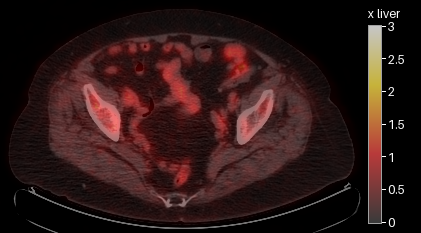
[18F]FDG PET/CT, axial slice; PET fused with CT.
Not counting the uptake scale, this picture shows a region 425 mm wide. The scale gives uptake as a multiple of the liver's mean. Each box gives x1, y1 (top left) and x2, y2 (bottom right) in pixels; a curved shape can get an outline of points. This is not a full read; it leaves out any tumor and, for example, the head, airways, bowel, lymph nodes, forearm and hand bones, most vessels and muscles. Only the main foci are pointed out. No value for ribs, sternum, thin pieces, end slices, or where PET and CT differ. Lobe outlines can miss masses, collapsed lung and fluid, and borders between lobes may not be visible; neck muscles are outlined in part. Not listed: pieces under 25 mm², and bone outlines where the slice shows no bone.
Pelvic level.
[{"structure": "left external iliac artery", "location": "x1=228 y1=92 x2=235 y2=99"}, {"structure": "right external iliac artery", "location": "x1=122 y1=92 x2=125 y2=100"}, {"structure": "left external iliac vein", "location": "x1=227 y1=100 x2=233 y2=111"}, {"structure": "right external iliac vein", "location": "x1=125 y1=95 x2=133 y2=106"}, {"structure": "left gluteus maximus", "location": "x1=208 y1=150 x2=296 y2=198", "uptake": "mean uptake 0.3 times the liver's"}, {"structure": "right gluteus maximus", "location": "outline 54,142 93,148 117,159 135,172 152,194 152,198 138,197 67,161 55,152", "uptake": "mean uptake 0.3 times the liver's"}, {"structure": "left gluteus medius", "location": "x1=252 y1=95 x2=308 y2=151", "uptake": "mean uptake 0.3 times the liver's"}, {"structure": "right gluteus medius", "location": "x1=50 y1=92 x2=96 y2=144", "uptake": "mean uptake 0.3 times the liver's"}, {"structure": "left gluteus minimus", "location": "outline 283,91 287,91 291,96 282,118 273,127 260,134 273,114 277,96", "uptake": "mean uptake 0.2 times the liver's"}, {"structure": "right gluteus minimus", "location": "outline 72,87 79,91 84,108 98,131 86,126 77,115 69,93", "uptake": "mean uptake 0.3 times the liver's"}, {"structure": "left iliopsoas", "location": "outline 274,76 277,78 276,84 263,91 255,103 242,111 236,110 235,102 238,99", "uptake": "mean uptake 0.3 times the liver's"}, {"structure": "right iliopsoas", "location": "outline 80,74 116,92 123,102 121,108 117,109 100,97 91,85 78,78", "uptake": "mean uptake 0.4 times the liver's"}, {"structure": "left ilium", "location": "x1=237 y1=90 x2=273 y2=144", "uptake": "mean uptake 0.6 times the liver's"}, {"structure": "right ilium", "location": "x1=82 y1=84 x2=119 y2=140", "uptake": "mean uptake 0.9 times the liver's"}, {"structure": "sacrum", "location": "outline 151,191 160,196 175,193 191,197 198,192 201,191 202,193 189,199 183,206 178,204 177,201 171,201 171,204 167,206 161,198 152,194"}]